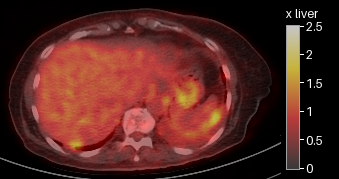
PET/CT with FDG, axial slice; PET fused with CT.
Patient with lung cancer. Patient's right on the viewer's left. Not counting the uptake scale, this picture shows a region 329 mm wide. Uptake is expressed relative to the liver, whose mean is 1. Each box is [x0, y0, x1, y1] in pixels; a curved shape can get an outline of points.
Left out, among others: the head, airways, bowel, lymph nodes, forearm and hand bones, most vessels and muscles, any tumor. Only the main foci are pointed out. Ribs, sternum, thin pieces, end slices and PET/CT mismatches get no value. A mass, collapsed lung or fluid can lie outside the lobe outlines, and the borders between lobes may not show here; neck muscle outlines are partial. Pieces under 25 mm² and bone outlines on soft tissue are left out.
Abdominal level.
Structures:
- Liver: [37, 39, 171, 145]; here 1.0 times the whole liver's mean
- Lower lobe of the right lung: [82, 141, 104, 149]
- Spleen: [170, 95, 217, 134]; about 0.8 x liver
- Stomach with its contents: [161, 64, 204, 108]; about 1.2 x liver
- Aorta: [146, 95, 165, 114]; about 0.8 x liver
- Left paraspinal muscles: [140, 148, 172, 161]; about 0.5 x liver
- Right paraspinal muscles: [100, 147, 132, 160]
- Vertebra: [123, 109, 153, 134] and [116, 137, 151, 150]
- Right ribs: [41, 45, 52, 58] and [34, 74, 38, 88] and [32, 106, 37, 121] and [46, 138, 64, 153] and [81, 149, 100, 156]
- Left ribs: [206, 40, 217, 50] and [223, 65, 229, 79] and [226, 93, 230, 109] and [204, 128, 223, 146] and [174, 147, 190, 153]